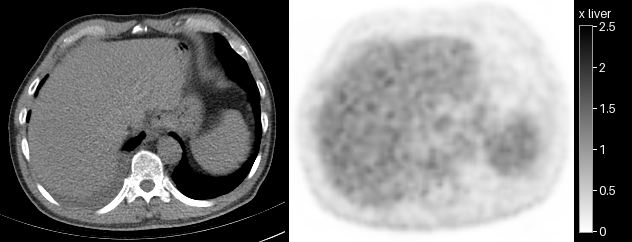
18F-FDG PET/CT, axial slice; CT on the left, PET in inverted gray scale on the right.
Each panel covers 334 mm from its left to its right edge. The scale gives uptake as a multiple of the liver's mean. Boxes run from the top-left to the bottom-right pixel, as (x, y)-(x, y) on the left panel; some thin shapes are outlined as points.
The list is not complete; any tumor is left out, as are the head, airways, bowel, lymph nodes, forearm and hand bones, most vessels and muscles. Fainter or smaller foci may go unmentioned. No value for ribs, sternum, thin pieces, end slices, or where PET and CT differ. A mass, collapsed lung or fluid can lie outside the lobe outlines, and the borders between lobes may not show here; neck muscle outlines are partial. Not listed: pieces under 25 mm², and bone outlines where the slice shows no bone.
Level of the lung bases and upper abdomen.
[{"structure": "liver", "location": "(28, 38)-(182, 194)", "uptake": "mean uptake on this slice 1.0 times the whole liver's mean"}, {"structure": "left lower lobe", "location": "outline (234, 55) (245, 61) (258, 89) (258, 150) (249, 171) (230, 191) (208, 198) (189, 197) (180, 191) (173, 179) (184, 152) (182, 145) (171, 133) (181, 140) (188, 165) (198, 175) (220, 179) (237, 174) (255, 155) (256, 119) (250, 97) (247, 90) (226, 73) (223, 63) (226, 58)", "uptake": "mean uptake 0.3 times the liver's"}, {"structure": "right lower lobe", "location": "(123, 133)-(144, 151)"}, {"structure": "left upper lobe", "location": "(215, 34)-(238, 60)"}, {"structure": "spleen", "location": "(191, 110)-(247, 173)", "uptake": "mean uptake 1.0 times the liver's"}, {"structure": "stomach", "location": "(169, 97)-(200, 132) and (175, 43)-(187, 66)", "uptake": "mean uptake 0.9 times the liver's"}, {"structure": "aorta", "location": "(157, 137)-(182, 164)", "uptake": "mean uptake 0.8 times the liver's"}, {"structure": "inferior vena cava", "location": "(121, 112)-(140, 125)"}, {"structure": "left deep back muscles", "location": "(151, 200)-(194, 218)", "uptake": "mean uptake 0.3 times the liver's"}, {"structure": "right deep back muscles", "location": "(108, 199)-(144, 219)", "uptake": "mean uptake 0.4 times the liver's"}, {"structure": "vertebra", "location": "(127, 152)-(169, 202)", "uptake": "mean uptake 1.0 times the liver's"}, {"structure": "right ribs", "location": "(28, 79)-(38, 94) and (19, 109)-(26, 123) and (22, 140)-(28, 159) and outline (126, 179) (129, 183) (129, 188) (124, 197) (108, 211) (98, 212) (119, 194) and (38, 186)-(56, 204)"}, {"structure": "left ribs", "location": "(238, 47)-(247, 58) and (257, 81)-(264, 96) and (261, 114)-(266, 131) and (249, 156)-(260, 177) and outline (165, 178) (185, 197) (209, 202) (209, 205) (196, 206) (183, 202) (164, 186) (163, 181)"}]